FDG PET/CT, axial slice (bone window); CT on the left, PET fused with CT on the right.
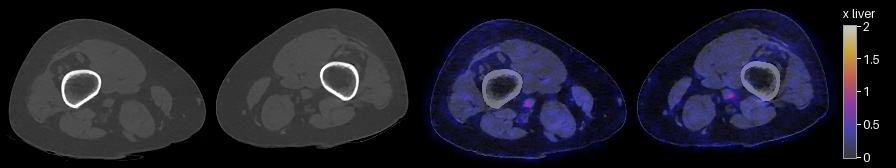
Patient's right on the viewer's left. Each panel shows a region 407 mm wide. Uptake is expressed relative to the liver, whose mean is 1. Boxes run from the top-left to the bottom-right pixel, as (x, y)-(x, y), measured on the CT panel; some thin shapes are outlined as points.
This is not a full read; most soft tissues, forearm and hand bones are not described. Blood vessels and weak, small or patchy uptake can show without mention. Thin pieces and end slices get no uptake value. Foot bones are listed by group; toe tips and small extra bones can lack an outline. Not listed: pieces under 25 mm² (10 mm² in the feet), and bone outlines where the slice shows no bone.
Thighs.
| Structure | Location | Uptake |
|---|---|---|
| left femur | (319, 60)-(359, 100) | mean uptake 0.1 times the liver's |
| right femur | (61, 69)-(101, 108) | mean uptake 0.1 times the liver's |